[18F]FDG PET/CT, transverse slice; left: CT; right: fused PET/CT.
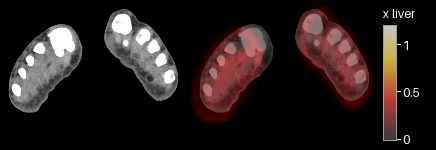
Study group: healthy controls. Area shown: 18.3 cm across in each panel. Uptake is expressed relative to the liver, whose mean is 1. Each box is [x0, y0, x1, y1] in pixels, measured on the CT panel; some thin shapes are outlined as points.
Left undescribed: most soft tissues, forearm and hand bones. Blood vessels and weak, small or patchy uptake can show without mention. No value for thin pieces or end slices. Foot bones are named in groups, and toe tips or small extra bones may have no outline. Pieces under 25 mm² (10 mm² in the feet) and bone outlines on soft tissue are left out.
The slice passes through the ankles or feet.
Left metatarsal bones, [136, 29, 158, 53] and [114, 28, 130, 45] and [164, 70, 173, 82] and [156, 54, 165, 66], mean uptake 0.1 times the liver's. The right metatarsal bones are at [49, 27, 73, 55] and [34, 43, 45, 53] and [12, 83, 20, 96] and [18, 68, 26, 78] and [26, 55, 33, 65], mean uptake 0.2 times the liver's. Left toe bones: [112, 13, 130, 29].